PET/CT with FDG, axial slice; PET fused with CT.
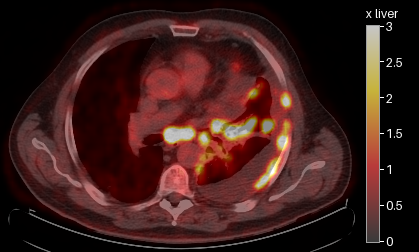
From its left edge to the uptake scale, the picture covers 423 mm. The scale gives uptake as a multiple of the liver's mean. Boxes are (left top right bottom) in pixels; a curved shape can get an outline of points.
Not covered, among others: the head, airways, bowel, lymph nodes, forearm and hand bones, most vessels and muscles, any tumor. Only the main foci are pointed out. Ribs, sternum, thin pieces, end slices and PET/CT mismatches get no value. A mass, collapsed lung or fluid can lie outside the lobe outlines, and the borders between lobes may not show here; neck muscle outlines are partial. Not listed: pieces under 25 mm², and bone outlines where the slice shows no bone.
The slice passes through the chest.
[{"structure": "right lower lobe", "location": "(88 146 161 202)", "uptake": "mean uptake 0.4 times the liver's"}, {"structure": "right upper lobe", "location": "(72 38 153 169)", "uptake": "mean uptake 0.3 times the liver's"}, {"structure": "aorta", "location": "(147 69 179 99) and (177 142 204 167)", "uptake": "mean uptake 0.8 times the liver's"}, {"structure": "main pulmonary artery", "location": "(176 52 207 92)", "uptake": "mean uptake 0.8 times the liver's"}, {"structure": "pulmonary artery", "location": "(134 104 178 138)", "uptake": "mean uptake 0.6 times the liver's"}, {"structure": "left deep back muscles", "location": "(180 210 214 226)", "uptake": "mean uptake 0.5 times the liver's"}, {"structure": "right deep back muscles", "location": "(138 209 170 224)", "uptake": "mean uptake 0.4 times the liver's"}, {"structure": "left scapula", "location": "outline 316,161 323,161 324,163 320,167 307,169 292,189 274,199 269,199 295,183 304,168"}, {"structure": "right scapula", "location": "outline 33,139 43,143 54,157 56,167 81,186 72,183 59,173 55,169 53,160 48,152 36,147 33,144"}, {"structure": "sternum", "location": "(170 25 198 36)"}, {"structure": "vertebrae (parts of two levels)", "location": "(161 165 188 195) and (161 200 169 206) and (179 200 189 205) and (160 203 191 218)", "uptake": "mean uptake 0.9 times the liver's"}, {"structure": "right ribs", "location": "(75 49 103 81) and (65 116 76 162) and (88 185 108 205) and (134 192 161 208)"}, {"structure": "left ribs", "location": "outline 255,42 269,53 280,68 285,81 284,85 280,82 272,65 and outline 287,140 290,143 286,159 279,173 269,185 269,176 and (233 200 255 211)"}]
A focus of increased uptake lies in the chest, near the midline, at (162 125 195 143); peak above 3 times the liver's mean, the top of the scale. There is a focus of increased uptake in the chest, left of the midline, next to a left rib (peak above 3 times the liver's mean, the top of the scale), at (276 120 290 151). An area of increased uptake lies in the chest, left of the midline, covering (210 116 257 141); peak above 3 times the liver's mean, the top of the scale. A focus of increased uptake lies in the chest, left of the midline, at (260 118 275 134); peak above 3 times the liver's mean, the top of the scale. A focus of increased uptake lies in the chest, left of the midline, at (280 92 291 108); peak above 3 times the liver's mean, the top of the scale. Focal uptake in the chest, left of the midline, next to a left rib, at (254 156 279 189): peak above 3 times the liver's mean, the top of the scale.